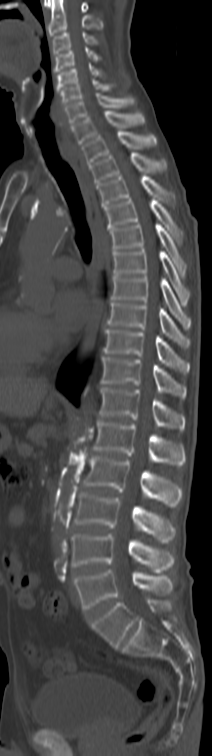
CT, side view through the middle of the spine, bone window.
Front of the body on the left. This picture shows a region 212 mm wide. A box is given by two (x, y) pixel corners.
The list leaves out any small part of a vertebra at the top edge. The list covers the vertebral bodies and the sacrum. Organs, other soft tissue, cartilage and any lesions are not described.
Vertebral bodies, top to bottom:
- C2: (48, 0)-(66, 35) (only partly shown)
- C3: (53, 34)-(69, 50)
- C4: (56, 54)-(74, 67)
- C5: (59, 72)-(75, 83)
- C6: (62, 87)-(80, 101)
- C7: (66, 103)-(85, 119)
- T1: (73, 120)-(94, 141)
- T2: (83, 139)-(107, 159)
- T3: (92, 159)-(117, 180)
- T4: (99, 180)-(127, 200)
- T5: (106, 203)-(136, 226)
- T6: (111, 226)-(142, 248)
- T7: (114, 252)-(147, 274)
- T8: (112, 279)-(147, 299)
- T9: (109, 304)-(145, 326)
- T10: (106, 330)-(143, 353)
- T11: (104, 360)-(141, 383)
- T12: (101, 390)-(139, 415)
- L1: (96, 423)-(135, 452)
- L2: (86, 456)-(128, 488)
- L3: (75, 494)-(119, 525)
- L4: (72, 534)-(113, 565)
- L5: (75, 572)-(116, 607)
- Sacrum and coccyx: (92, 600)-(196, 746)